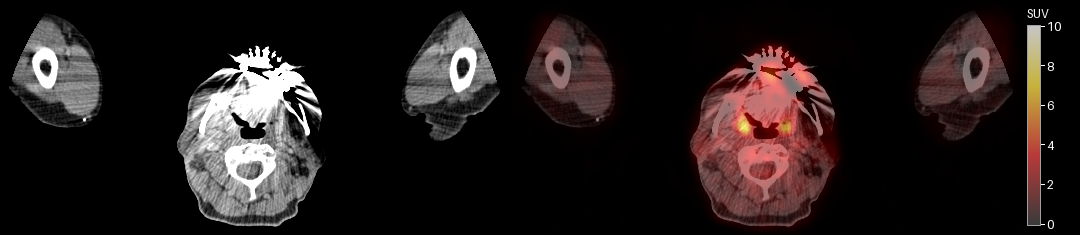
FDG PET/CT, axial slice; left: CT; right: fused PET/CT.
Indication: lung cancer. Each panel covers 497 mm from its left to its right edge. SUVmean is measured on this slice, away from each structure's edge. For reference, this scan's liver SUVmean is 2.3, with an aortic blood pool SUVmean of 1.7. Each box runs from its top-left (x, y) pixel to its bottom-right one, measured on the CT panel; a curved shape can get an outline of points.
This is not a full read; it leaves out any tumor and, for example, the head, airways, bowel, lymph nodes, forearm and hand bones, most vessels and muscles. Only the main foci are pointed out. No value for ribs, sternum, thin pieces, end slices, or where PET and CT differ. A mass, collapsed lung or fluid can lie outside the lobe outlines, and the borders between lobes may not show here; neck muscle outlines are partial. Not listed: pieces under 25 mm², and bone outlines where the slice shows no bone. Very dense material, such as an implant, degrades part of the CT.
Level of the upper cervical spine.
The left humerus is at (450, 46) to (475, 92), SUVmean about 0.6. Right humerus (33, 47) to (57, 88): SUVmean about 0.9. The cervical vertebra is at (226, 144) to (275, 198), SUVmean about 2.9.
Focal uptake at the level of the upper neck, right of the midline, in front of the spine, at (220, 106) to (239, 137): peak SUV 7.6 in this picture. Focal uptake at the level of the upper neck, left of the midline, in front of the spine, at (260, 113) to (280, 136): peak SUV 6.6 in this picture. A focus of increased uptake lies at the level of the upper neck, over 4 cm in front of the spine, near the midline, at (240, 62) to (268, 92); peak SUV 5.1 in this picture. A focus of increased uptake lies at the level of the upper neck, over 4 cm in front of the spine, left of the midline, at (277, 61) to (295, 82); peak SUV 4.3 in this picture. There is a focus of increased uptake at the level of the upper neck, near the midline, in front of the spine (peak SUV 3.4 in this picture), at (249, 119) to (256, 126).